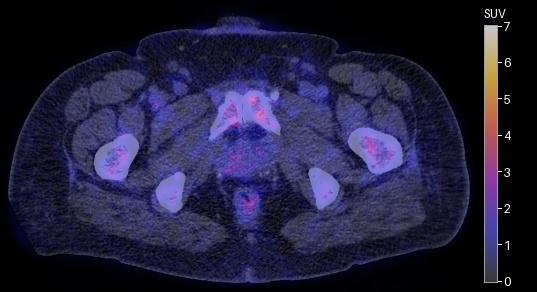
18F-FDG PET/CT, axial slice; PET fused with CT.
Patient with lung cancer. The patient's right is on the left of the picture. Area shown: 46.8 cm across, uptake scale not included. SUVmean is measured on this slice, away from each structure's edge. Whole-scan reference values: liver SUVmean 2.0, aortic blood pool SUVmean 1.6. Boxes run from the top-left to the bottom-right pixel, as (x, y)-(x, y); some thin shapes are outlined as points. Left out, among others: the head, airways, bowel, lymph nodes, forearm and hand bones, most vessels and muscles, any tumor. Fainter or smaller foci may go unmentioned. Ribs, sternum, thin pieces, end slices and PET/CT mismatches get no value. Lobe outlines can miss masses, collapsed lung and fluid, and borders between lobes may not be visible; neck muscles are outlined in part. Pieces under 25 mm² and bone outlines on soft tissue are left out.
Pelvic level.
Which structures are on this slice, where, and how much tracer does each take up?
Structures:
Left femoral artery: (319, 86)-(324, 92)
Left femoral vein: (303, 84)-(312, 94)
Left gluteus maximus: (287, 173)-(420, 250); mean SUV 0.5
Right gluteus maximus: (73, 185)-(222, 247); mean SUV 0.5
Left iliopsoas muscle: (337, 96)-(365, 126); mean SUV 0.9
Right iliopsoas muscle: (119, 107)-(143, 132); mean SUV 0.8
Left pubis: (243, 90)-(280, 135); mean SUV 2.2
Left ischium: (309, 167)-(339, 209); mean SUV 1.5
Right pubis: (210, 91)-(242, 140); mean SUV 1.9
Right ischium: (156, 173)-(185, 212); mean SUV 1.5
Left femur: (348, 127)-(402, 173); mean SUV 1.7
Right femur: (94, 134)-(138, 180); mean SUV 1.6